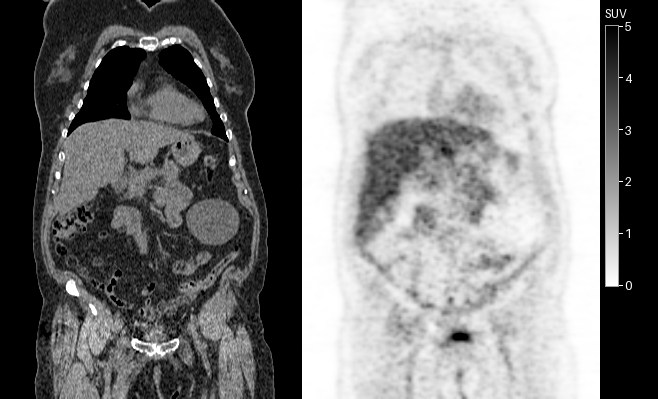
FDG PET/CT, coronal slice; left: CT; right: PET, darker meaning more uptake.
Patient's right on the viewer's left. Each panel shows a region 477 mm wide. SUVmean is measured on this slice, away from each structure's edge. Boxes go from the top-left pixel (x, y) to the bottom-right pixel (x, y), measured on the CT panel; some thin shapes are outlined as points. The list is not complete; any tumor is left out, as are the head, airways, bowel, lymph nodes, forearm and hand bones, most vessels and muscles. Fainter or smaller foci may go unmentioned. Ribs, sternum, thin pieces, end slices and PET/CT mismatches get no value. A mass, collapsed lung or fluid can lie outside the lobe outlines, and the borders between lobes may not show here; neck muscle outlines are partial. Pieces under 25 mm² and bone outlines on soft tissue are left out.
The plane lies in the middle of the trunk.
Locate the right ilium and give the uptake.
At (65, 279) to (78, 295) and (92, 307) to (94, 312); SUVmean 1.4.
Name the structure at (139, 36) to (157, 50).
Sternum.
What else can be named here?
Right atrium: (126, 84) to (138, 113)
Urinary bladder: (144, 324) to (166, 342); peak above SUV 5, the top of the scale
Right external iliac or femoral artery: (114, 311) to (119, 319)
Right pubic bone: (131, 339) to (155, 355); SUVmean 1.8
Left external iliac or femoral vein: (187, 322) to (199, 346)
Right upper lobe: (91, 47) to (144, 81); SUVmean 0.6
Right ventricle: (142, 81) to (193, 126); SUVmean 1.6
Left iliopsoas: (199, 287) to (230, 340); SUVmean 1.0
Stomach: (170, 135) to (200, 166); SUVmean 1.9
Left ribs: (193, 58) to (200, 68) and (206, 79) to (211, 87) and (214, 97) to (218, 106) and (220, 114) to (225, 121) and (226, 129) to (231, 139) and (230, 155) to (235, 164)
Left upper lobe: outline (170, 47) (184, 49) (190, 54) (194, 65) (200, 69) (226, 139) (212, 134) (211, 129) (214, 124) (210, 114) (203, 106) (202, 99) (186, 83) (177, 80) (159, 63) (161, 52); SUVmean 0.6
Left femoral artery: (203, 343) to (205, 346)
Right ribs: (112, 41) to (121, 48) and (95, 60) to (100, 66) and (84, 82) to (88, 89) and (78, 101) to (81, 108) and (69, 112) to (73, 119) and (62, 129) to (66, 136) and (59, 152) to (64, 158) and (56, 172) to (59, 177)
Right middle lobe: (69, 82) to (131, 130); SUVmean 0.6
Right iliopsoas: (81, 292) to (113, 353); SUVmean 1.3
Left external iliac or femoral artery: (191, 315) to (197, 325)
Pancreas: outline (166, 159) (171, 159) (178, 167) (179, 171) (176, 177) (168, 177) (166, 179) (162, 175) (158, 175) (158, 170) (156, 169) (152, 172) (152, 175) (155, 175) (139, 192) (131, 196) (128, 194) (130, 176) (136, 172) (141, 172) (147, 167) (161, 169); SUVmean 2.0
Liver: (55, 120) to (190, 213); SUVmean 3.2
Portal and splenic vein: (125, 146) to (130, 151) and (153, 170) to (157, 175)
Left pubic bone: (156, 339) to (178, 355); SUVmean 1.2
Right external iliac or femoral vein: (114, 318) to (122, 332)
Myocardium: (185, 101) to (204, 123)
Increased uptake in or close to the urinary bladder lies at (150, 333) to (165, 340); peak above SUV 5, the top of the scale.